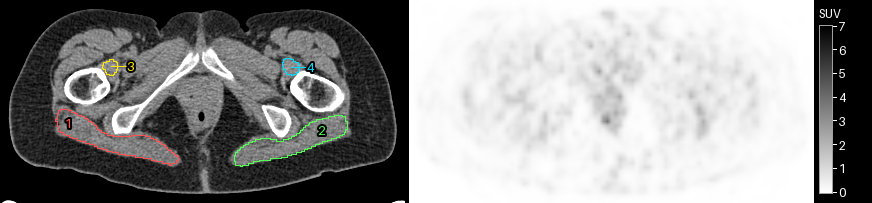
FDG PET/CT, axial view; left: CT; right: PET, darker meaning more uptake.
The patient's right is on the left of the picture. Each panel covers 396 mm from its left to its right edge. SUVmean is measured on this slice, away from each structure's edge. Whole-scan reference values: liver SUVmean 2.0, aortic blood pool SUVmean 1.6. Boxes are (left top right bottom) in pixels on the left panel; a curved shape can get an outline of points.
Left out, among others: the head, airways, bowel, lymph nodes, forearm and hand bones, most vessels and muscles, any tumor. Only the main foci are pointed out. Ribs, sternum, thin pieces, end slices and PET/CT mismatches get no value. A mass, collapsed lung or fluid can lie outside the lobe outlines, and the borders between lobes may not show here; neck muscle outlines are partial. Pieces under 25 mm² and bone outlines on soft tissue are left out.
The slice passes through the pelvis.
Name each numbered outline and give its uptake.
1: right gluteus maximus, SUVmean about 0.5
2: left gluteus maximus, SUVmean about 0.3
3: right iliopsoas
4: left iliopsoas, SUVmean about 0.8
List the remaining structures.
Left ischium: (262 105 290 137); SUVmean about 0.6
Left pubic bone: (202 47 234 84); SUVmean about 1.2
Right ischium and pubic bone: outline 189,52 198,53 193,68 157,92 139,112 130,131 115,132 112,128 114,113 144,102 179,68; SUVmean about 0.6
Left femur: (290 71 343 111); SUVmean about 0.6
Right femur: (64 68 110 104); SUVmean about 0.5